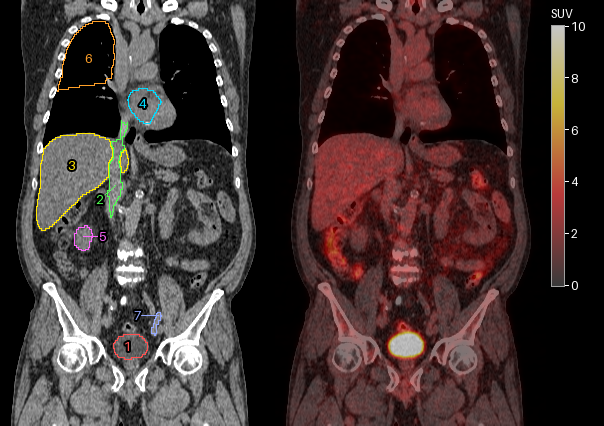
18F-FDG PET/CT, coronal slice; left: CT; right: fused PET/CT.
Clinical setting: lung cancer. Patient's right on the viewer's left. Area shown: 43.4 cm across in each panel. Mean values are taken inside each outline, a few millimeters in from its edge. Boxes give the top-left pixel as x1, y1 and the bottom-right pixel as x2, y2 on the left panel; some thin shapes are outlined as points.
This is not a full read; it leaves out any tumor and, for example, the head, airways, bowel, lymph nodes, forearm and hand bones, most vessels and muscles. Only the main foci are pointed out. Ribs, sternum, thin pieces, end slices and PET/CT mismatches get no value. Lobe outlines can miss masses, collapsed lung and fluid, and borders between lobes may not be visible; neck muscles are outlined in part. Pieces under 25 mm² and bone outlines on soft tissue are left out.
The plane lies in the middle of the trunk.
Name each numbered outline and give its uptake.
1: urinary bladder, peak above SUV 10, the top of the scale
2: inferior vena cava, SUVmean 2.0, similar to the liver
3: liver, SUVmean 2.3
4: left atrium, SUVmean 1.9, below the liver
5: right kidney
6: right upper lobe, SUVmean 0.4, well below the liver
7: left iliac artery
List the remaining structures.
Left lower lobe: x1=145 y1=111 x2=230 y2=151; SUVmean 0.2, well below the liver
Right lower lobe: x1=43 y1=107 x2=120 y2=145 and x1=125 y1=128 x2=134 y2=144; SUVmean 0.3, well below the liver
Right middle lobe: x1=53 y1=84 x2=116 y2=112; SUVmean 0.5, well below the liver
Left upper lobe: x1=159 y1=24 x2=223 y2=117; SUVmean 0.4, well below the liver
Pancreas: x1=158 y1=169 x2=178 y2=181; SUVmean 1.9, below the liver
Stomach: x1=142 y1=143 x2=185 y2=166; SUVmean 1.8, below the liver
Left thyroid lobe: x1=137 y1=13 x2=151 y2=25; SUVmean 1.4, below the liver
Right thyroid lobe: x1=128 y1=13 x2=136 y2=20
Myocardium: x1=150 y1=98 x2=177 y2=128; SUVmean 1.1, below the liver
Right atrium: x1=121 y1=111 x2=129 y2=123
Left ventricle: x1=151 y1=103 x2=167 y2=123; SUVmean 1.7, below the liver
Aorta: x1=129 y1=38 x2=155 y2=67 and x1=125 y1=190 x2=142 y2=234; SUVmean 1.9, below the liver
Right iliac artery: x1=102 y1=313 x2=108 y2=322 and x1=104 y1=297 x2=108 y2=303
Left iliac vein: x1=143 y1=293 x2=153 y2=311 and x1=157 y1=325 x2=161 y2=333
Right iliac vein: x1=104 y1=319 x2=109 y2=326
Portal and splenic vein: x1=156 y1=175 x2=161 y2=177
Pulmonary artery: x1=132 y1=62 x2=156 y2=80; SUVmean 1.8, below the liver
Left gluteus medius: x1=215 y1=321 x2=230 y2=346; SUVmean 0.8
Right gluteus medius: x1=31 y1=306 x2=45 y2=342; SUVmean 0.8
Left gluteus minimus: x1=203 y1=304 x2=221 y2=354; SUVmean 0.8
Right gluteus minimus: x1=46 y1=295 x2=58 y2=339; SUVmean 0.8
Left iliopsoas: x1=158 y1=274 x2=209 y2=335 and outline 206,364 208,366 207,372 202,377 202,386 200,387 199,393 195,395 191,389 191,385 195,379 203,374 203,368; SUVmean 0.8
Right iliopsoas: x1=59 y1=265 x2=106 y2=333 and x1=60 y1=379 x2=71 y2=395; SUVmean 0.8
Left ilium and acetabulum: outline 217,287 223,292 218,299 214,300 207,318 200,328 197,344 182,344 176,352 175,350 173,351 169,358 169,363 165,363 162,359 157,359 156,353 160,343 183,332 209,303 210,297; SUVmean 1.3
Left pubic bone: x1=135 y1=368 x2=146 y2=391; SUVmean 1.6
Right ilium and acetabulum: outline 46,281 52,281 65,309 77,327 85,334 94,336 101,343 104,353 102,359 90,363 88,351 85,348 77,344 66,344 63,341 63,328 60,324 56,302 43,288 43,283; SUVmean 1.5
Right pubic bone: x1=111 y1=368 x2=122 y2=391; SUVmean 1.4
Left clavicle: x1=163 y1=0 x2=177 y2=10; SUVmean 0.9
Right clavicle: x1=101 y1=0 x2=116 y2=10; SUVmean 0.8
Left femur: x1=173 y1=345 x2=201 y2=374 and x1=203 y1=422 x2=208 y2=425; SUVmean 0.6
Right femur: x1=57 y1=342 x2=86 y2=372 and x1=52 y1=422 x2=55 y2=425; SUVmean 0.7
Vertebra: x1=134 y1=266 x2=136 y2=269
Right ribs: x1=96 y1=15 x2=108 y2=18 and x1=81 y1=17 x2=89 y2=22 and x1=68 y1=26 x2=75 y2=33 and x1=62 y1=39 x2=68 y2=46 and x1=58 y1=53 x2=63 y2=59 and x1=55 y1=69 x2=61 y2=78 and x1=49 y1=86 x2=56 y2=97 and x1=43 y1=111 x2=48 y2=123 and x1=37 y1=143 x2=42 y2=151 and x1=32 y1=178 x2=36 y2=187
Left ribs: x1=172 y1=17 x2=183 y2=23 and x1=189 y1=23 x2=197 y2=27 and x1=203 y1=30 x2=211 y2=37 and x1=209 y1=43 x2=216 y2=52 and x1=215 y1=60 x2=220 y2=67 and x1=215 y1=77 x2=221 y2=85 and x1=220 y1=96 x2=226 y2=106 and x1=226 y1=118 x2=232 y2=130 and x1=233 y1=146 x2=236 y2=155 and x1=235 y1=176 x2=238 y2=187
There is increased uptake outside the named organs at x1=51 y1=231 x2=62 y2=254, x1=199 y1=272 x2=205 y2=279, x1=66 y1=257 x2=69 y2=262 and x1=80 y1=272 x2=83 y2=275 (highest among them: peak SUV 4.9 in this picture).